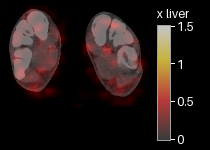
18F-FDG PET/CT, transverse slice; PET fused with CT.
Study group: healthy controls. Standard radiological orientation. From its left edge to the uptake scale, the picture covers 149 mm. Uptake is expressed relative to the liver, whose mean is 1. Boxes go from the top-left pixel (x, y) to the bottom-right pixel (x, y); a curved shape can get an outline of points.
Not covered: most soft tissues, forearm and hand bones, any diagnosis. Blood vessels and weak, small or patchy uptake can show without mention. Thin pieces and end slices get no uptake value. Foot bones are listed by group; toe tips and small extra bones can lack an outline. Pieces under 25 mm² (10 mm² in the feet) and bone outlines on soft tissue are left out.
The slice passes through the ankles or feet.
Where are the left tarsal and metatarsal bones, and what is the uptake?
At (92, 15) to (136, 69); mean uptake 0.1 times the liver's.
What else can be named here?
Right tarsal and metatarsal bones: (13, 11) to (47, 78); mean uptake 0.1 times the liver's